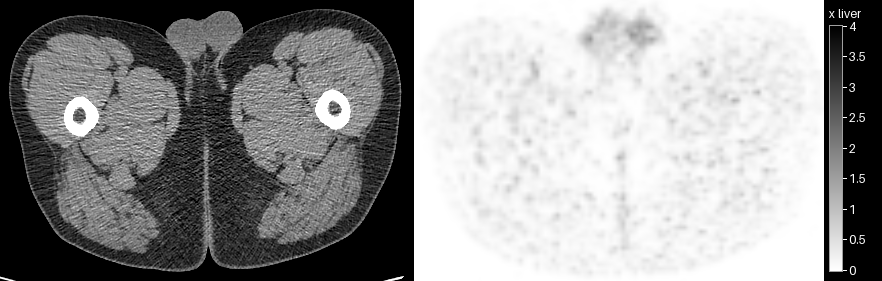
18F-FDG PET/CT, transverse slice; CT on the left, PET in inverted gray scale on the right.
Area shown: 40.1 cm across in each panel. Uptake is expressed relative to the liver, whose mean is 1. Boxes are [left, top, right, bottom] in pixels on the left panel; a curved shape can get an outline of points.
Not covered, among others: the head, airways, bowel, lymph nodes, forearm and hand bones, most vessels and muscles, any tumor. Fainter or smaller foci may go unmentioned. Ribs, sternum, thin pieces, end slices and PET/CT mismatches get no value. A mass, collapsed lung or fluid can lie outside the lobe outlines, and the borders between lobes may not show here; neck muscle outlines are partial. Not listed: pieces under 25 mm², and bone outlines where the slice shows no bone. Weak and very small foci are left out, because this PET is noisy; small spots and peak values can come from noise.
Upper thighs.
| Structure | Location | Uptake |
|---|---|---|
| left gluteus maximus | [264, 147, 356, 237] | mean uptake 0.2 times the liver's |
| right gluteus maximus | [61, 158, 153, 247] | mean uptake 0.2 times the liver's |
| left femur | [315, 89, 350, 129] | mean uptake 0.2 times the liver's |
| right femur | [64, 96, 98, 136] | mean uptake 0.2 times the liver's |